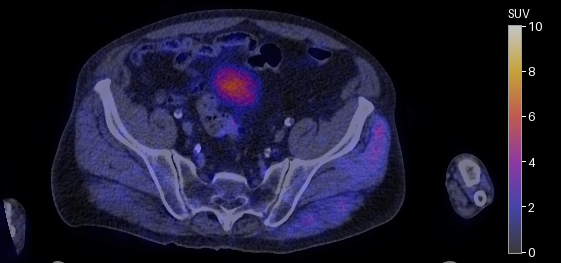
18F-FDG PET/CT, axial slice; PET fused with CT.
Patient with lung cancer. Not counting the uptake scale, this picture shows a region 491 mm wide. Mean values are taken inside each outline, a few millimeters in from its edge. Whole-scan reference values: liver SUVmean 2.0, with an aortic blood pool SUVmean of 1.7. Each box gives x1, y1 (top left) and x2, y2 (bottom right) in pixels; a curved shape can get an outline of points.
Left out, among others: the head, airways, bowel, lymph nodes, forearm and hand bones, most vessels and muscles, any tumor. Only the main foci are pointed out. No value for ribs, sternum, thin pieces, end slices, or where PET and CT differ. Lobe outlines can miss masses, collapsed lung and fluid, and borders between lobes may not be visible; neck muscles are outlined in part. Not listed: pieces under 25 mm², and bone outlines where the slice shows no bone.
Pelvic level.
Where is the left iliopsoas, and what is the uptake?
At x1=289 y1=99 x2=357 y2=158; SUVmean 0.9.
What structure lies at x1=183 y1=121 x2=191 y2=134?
Right iliac vein.
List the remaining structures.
Right iliopsoas: x1=115 y1=93 x2=174 y2=146; SUVmean 0.8
Right gluteus minimus: outline 94,99 99,101 108,129 131,154 103,140 92,114 91,102; SUVmean 1.0
Right deep back muscles: x1=191 y1=215 x2=219 y2=234; SUVmean 0.9
Right gluteus medius: x1=75 y1=115 x2=151 y2=189; SUVmean 1.1
Left gluteus minimus: outline 369,116 373,116 373,124 362,149 347,160 328,164 345,155 358,143
Right gluteus maximus: x1=86 y1=182 x2=173 y2=230; SUVmean 1.1
Left gluteus maximus: x1=280 y1=196 x2=359 y2=237; SUVmean 2.0
Right ilium: outline 104,79 110,81 111,97 126,129 149,147 170,151 177,190 182,199 183,218 175,217 164,206 144,159 118,140 107,126 103,101 95,89 95,85; SUVmean 1.1
Left deep back muscles: x1=235 y1=219 x2=260 y2=237; SUVmean 0.6
Left ilium: outline 360,98 367,99 373,109 362,122 354,146 314,171 290,215 282,223 276,226 264,224 277,203 289,162 316,158 333,147 357,118; SUVmean 1.1
Right iliac artery: x1=174 y1=108 x2=182 y2=117
Left iliac artery: x1=284 y1=118 x2=293 y2=126
Left gluteus medius: outline 378,124 384,125 388,136 384,169 379,178 373,183 303,200 304,191 318,176 359,155 368,146 372,130; SUVmean 1.9
Left iliac vein: x1=275 y1=128 x2=285 y2=141
Sacrum: x1=174 y1=156 x2=287 y2=230; SUVmean 0.9
There is increased uptake at x1=218 y1=71 x2=251 y2=100 (peak SUV 6.4 in this picture).